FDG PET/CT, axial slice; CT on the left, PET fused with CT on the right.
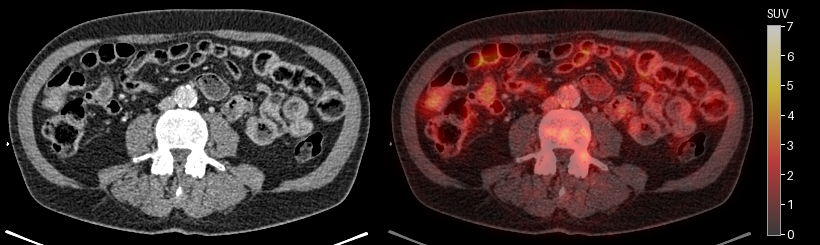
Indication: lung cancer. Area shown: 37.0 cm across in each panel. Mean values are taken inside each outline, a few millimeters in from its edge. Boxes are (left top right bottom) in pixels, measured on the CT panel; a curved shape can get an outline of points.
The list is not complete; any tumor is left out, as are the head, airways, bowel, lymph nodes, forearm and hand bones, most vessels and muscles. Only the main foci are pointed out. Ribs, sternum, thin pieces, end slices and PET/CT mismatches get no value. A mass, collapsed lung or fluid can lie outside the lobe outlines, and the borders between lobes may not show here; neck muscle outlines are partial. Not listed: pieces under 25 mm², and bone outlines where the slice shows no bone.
Abdomen.
The aorta is at (174 86 196 106), SUVmean 2.4. Inferior vena cava at (159 96 175 109). Left deep back muscles (187 170 243 215): SUVmean 0.8. Right deep back muscles (113 169 173 214): SUVmean 0.7. Left psoas (207 115 236 157): SUVmean 0.9. The right psoas is at (127 115 153 154), SUVmean 0.8. Vertebrae (parts of two levels), (133 110 224 175) and (159 163 172 174) and (187 163 195 175), SUVmean 2.4.